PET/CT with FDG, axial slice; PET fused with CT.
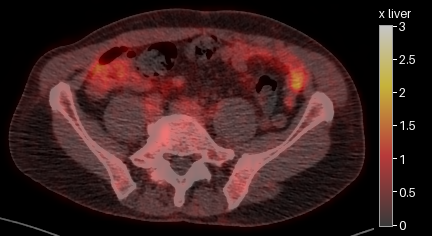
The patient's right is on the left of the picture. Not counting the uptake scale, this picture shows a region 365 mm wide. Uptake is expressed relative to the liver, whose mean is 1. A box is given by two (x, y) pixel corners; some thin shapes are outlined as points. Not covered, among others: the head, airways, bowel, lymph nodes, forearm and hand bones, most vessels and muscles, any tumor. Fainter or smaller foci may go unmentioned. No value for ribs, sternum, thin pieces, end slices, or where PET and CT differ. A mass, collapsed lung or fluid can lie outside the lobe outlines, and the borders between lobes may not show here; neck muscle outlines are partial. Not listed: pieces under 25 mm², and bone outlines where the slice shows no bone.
The slice passes through the pelvis.
The left iliac artery is at (185, 100)-(206, 113). Right iliac artery: (145, 94)-(161, 107). The left iliac vein is at (170, 102)-(204, 123). The right common iliac vein is at (145, 108)-(160, 119). The left deep back muscles are at (188, 187)-(223, 213), mean uptake 0.3 times the liver's. Right deep back muscles, (133, 182)-(172, 213), mean uptake 0.3 times the liver's. Left gluteus maximus: (254, 188)-(280, 200). Left gluteus medius, (253, 124)-(327, 189), mean uptake 0.2 times the liver's. Right gluteus medius, outline (53, 114) (60, 114) (66, 120) (103, 165) (106, 178) (91, 172) (62, 147) (51, 127), mean uptake 0.2 times the liver's. Left iliopsoas (211, 99)-(304, 152): mean uptake 0.2 times the liver's. The right iliopsoas is at (77, 94)-(146, 152), mean uptake 0.3 times the liver's. The left ilium is at outline (315, 91) (329, 97) (332, 118) (311, 127) (259, 167) (240, 203) (228, 209) (224, 187) (242, 154) (258, 154) (278, 147) (298, 126), mean uptake 0.6 times the liver's. The right ilium is at outline (59, 80) (66, 80) (69, 84) (73, 106) (90, 138) (115, 154) (135, 182) (135, 189) (123, 200) (119, 200) (114, 192) (104, 164) (67, 117) (51, 106) (50, 90), mean uptake 0.6 times the liver's. Vertebra (132, 115)-(233, 205): mean uptake 0.6 times the liver's.